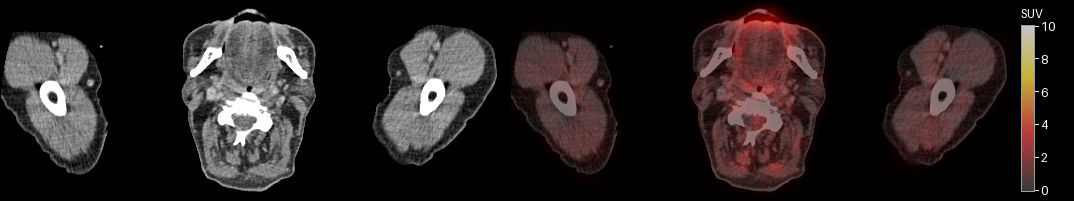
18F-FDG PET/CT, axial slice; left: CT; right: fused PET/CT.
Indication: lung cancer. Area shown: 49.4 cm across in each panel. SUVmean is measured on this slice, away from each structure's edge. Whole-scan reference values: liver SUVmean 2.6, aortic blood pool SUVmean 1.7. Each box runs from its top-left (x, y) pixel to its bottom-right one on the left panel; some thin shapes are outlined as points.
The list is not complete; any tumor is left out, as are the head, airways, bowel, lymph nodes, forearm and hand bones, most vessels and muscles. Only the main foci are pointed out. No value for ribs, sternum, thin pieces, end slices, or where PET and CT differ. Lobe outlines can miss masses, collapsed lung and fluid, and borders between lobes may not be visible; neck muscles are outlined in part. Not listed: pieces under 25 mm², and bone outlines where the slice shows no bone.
Level of the middle cervical spine.
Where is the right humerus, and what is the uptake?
At (40, 80) to (66, 116); mean SUV 0.6.
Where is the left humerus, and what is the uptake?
At (420, 78) to (444, 115); mean SUV 0.5.
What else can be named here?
Cervical vertebrae (parts of three levels): (244, 93) to (255, 98) and (218, 99) to (271, 130) and (233, 131) to (248, 144); mean SUV 0.8
Focal uptake at the level of the middle of the neck, over 4 cm in front of the spine, near the midline, at (239, 17) to (264, 26): SUV up to 4.3 here.